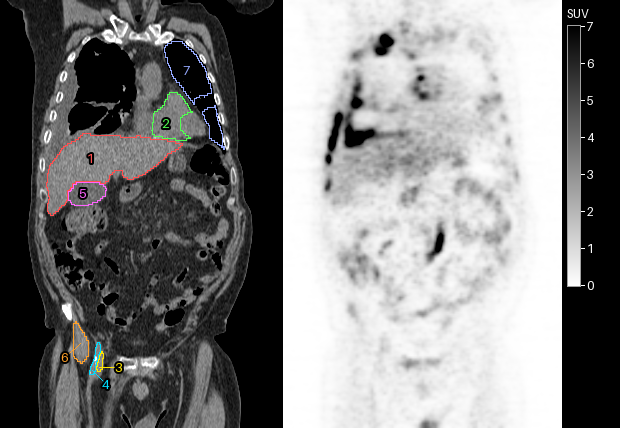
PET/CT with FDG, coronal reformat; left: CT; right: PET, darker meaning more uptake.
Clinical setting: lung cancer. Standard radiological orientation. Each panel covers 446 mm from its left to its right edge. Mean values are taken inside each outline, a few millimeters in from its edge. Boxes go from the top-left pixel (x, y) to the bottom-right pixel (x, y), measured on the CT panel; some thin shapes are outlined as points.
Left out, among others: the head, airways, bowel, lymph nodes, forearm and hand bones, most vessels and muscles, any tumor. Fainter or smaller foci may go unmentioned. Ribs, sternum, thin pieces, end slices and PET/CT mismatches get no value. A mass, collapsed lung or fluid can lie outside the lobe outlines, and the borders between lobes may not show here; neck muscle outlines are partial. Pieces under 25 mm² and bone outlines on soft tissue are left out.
The plane lies in the middle of the trunk.
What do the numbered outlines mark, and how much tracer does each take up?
1: liver, SUVmean 2.3 away from the focus
2: right ventricle, SUVmean 1.3, below the liver
3: right femoral vein
4: right external iliac or femoral artery
5: gallbladder, SUVmean 0.9, well below the liver
6: right iliopsoas, SUVmean 0.7
7: left upper lobe, SUVmean 0.5, well below the liver
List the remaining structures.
Pancreas: (139, 193) to (145, 198) and (148, 186) to (151, 190)
Stomach: (167, 150) to (185, 172) and (131, 182) to (141, 192); SUVmean 2.3; in or next to it: peak SUV 4.0 in this picture
Myocardium: (181, 113) to (206, 136); SUVmean 1.3, below the liver
Right atrium: (132, 94) to (152, 134); SUVmean 1.6, below the liver
Left ventricle: (194, 124) to (200, 130)
Aorta: (141, 64) to (160, 98); SUVmean 1.9, below the liver
Portal and splenic vein: (113, 171) to (119, 177)
Left pubic bone near the pubic tubercle: (140, 357) to (158, 369); SUVmean 2.0
Right pubic bone near the pubic tubercle: (117, 357) to (136, 369); SUVmean 2.5
Right ilium: (61, 302) to (71, 320)
Left clavicle: (149, 24) to (160, 37); SUVmean 2.0
Right clavicle: (110, 15) to (127, 37); SUVmean 2.5
Sternum: (129, 32) to (150, 40)
Right ribs: (102, 30) to (112, 40) and (82, 38) to (88, 44) and (68, 53) to (74, 61) and (60, 71) to (66, 82) and (56, 92) to (61, 102) and (50, 111) to (55, 121) and (44, 131) to (50, 142) and (40, 158) to (43, 170) and (40, 190) to (45, 198)
Left ribs: (164, 32) to (173, 42) and (185, 41) to (192, 48) and (199, 54) to (205, 63) and (207, 73) to (213, 82) and (214, 94) to (219, 104) and (218, 113) to (222, 123) and (223, 137) to (227, 149) and (230, 167) to (235, 181)
An area of increased uptake lies in the chest, right of the midline, next to the liver, covering (42, 75) to (99, 164); peak above SUV 7, the top of the scale. There is a focus of increased uptake in the right lung field (peak above SUV 7, the top of the scale), at (89, 32) to (111, 55). A focus of increased uptake lies in the chest, near the midline, next to the aorta and the right atrium, at (128, 73) to (144, 98); peak above SUV 7, the top of the scale. A focus of increased uptake lies at the edge of the liver, at (115, 131) to (120, 136); peak SUV 4.5 in this picture. A focus of increased uptake lies in the chest, right of the midline, next to a right rib, at (69, 51) to (78, 59); peak SUV 4.4 in this picture. There is a focus of increased uptake in the region below the hip bones, near the midline (peak SUV 4.3 in this picture), at (141, 422) to (144, 427).
There is also increased uptake at (145, 227) to (160, 258) (peak above SUV 7, the top of the scale), outside the named organs. Uptake is also increased at (42, 180) to (47, 190) (peak SUV 5.8 in this picture).